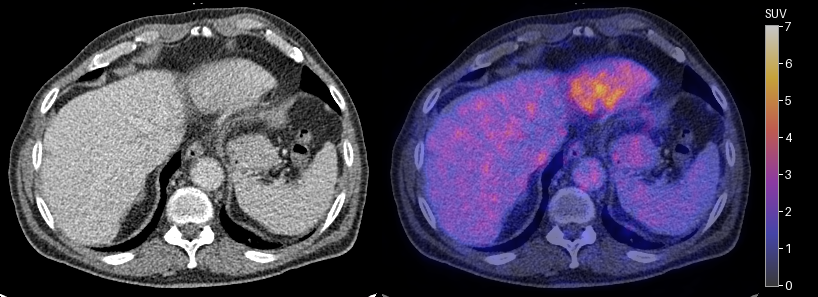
18F-FDG PET/CT, transverse slice; left: CT; right: fused PET/CT.
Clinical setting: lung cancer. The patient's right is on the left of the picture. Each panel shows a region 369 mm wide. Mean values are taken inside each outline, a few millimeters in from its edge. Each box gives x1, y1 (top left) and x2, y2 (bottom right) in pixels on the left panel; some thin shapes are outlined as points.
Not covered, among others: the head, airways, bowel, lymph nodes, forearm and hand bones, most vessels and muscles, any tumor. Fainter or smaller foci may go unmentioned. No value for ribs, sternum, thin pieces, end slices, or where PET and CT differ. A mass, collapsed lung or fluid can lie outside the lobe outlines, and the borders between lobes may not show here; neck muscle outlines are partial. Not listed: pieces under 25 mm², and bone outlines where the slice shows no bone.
Lower chest and upper abdomen.
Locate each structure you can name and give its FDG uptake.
The right adrenal gland is at x1=140 y1=190 x2=143 y2=199. Liver, x1=43 y1=70 x2=182 y2=243, SUVmean about 2.1. Left lower lobe at outline 223,207 233,223 279,245 255,248 233,239 221,222. The right lower lobe is at outline 175,154 179,154 180,162 166,181 165,203 154,228 142,242 128,250 110,250 110,247 125,243 142,232 152,220 161,199 161,172. Right middle lobe: x1=86 y1=69 x2=102 y2=77. Left upper lobe: outline 304,67 316,75 328,89 337,109 322,97 303,88 301,81. Spleen, x1=233 y1=143 x2=337 y2=233, SUVmean about 1.7. Stomach x1=227 y1=135 x2=276 y2=171 and x1=272 y1=114 x2=282 y2=122: SUVmean about 2.2. Myocardium at x1=250 y1=94 x2=259 y2=99. The right ventricle is at x1=189 y1=58 x2=269 y2=111, SUVmean about 3.5. Aorta, x1=190 y1=157 x2=223 y2=189, SUVmean about 2.1. Inferior vena cava, x1=150 y1=127 x2=183 y2=163, SUVmean about 2.2. Left deep back muscles, x1=198 y1=244 x2=249 y2=271, SUVmean about 0.7. Right deep back muscles x1=132 y1=244 x2=185 y2=271: SUVmean about 0.5. The vertebrae (parts of two levels) are at x1=166 y1=227 x2=180 y2=236 and x1=201 y1=227 x2=212 y2=236 and outline 166,235 169,238 187,241 210,237 212,240 208,243 201,243 195,249 192,257 195,263 189,266 190,257 186,249 177,243 167,242. Right ribs at x1=89 y1=55 x2=100 y2=68 and x1=41 y1=89 x2=57 y2=113 and x1=33 y1=144 x2=40 y2=168 and x1=38 y1=198 x2=52 y2=228 and x1=104 y1=254 x2=132 y2=263. Left ribs: x1=330 y1=87 x2=343 y2=108 and x1=344 y1=143 x2=352 y2=165 and x1=321 y1=194 x2=343 y2=231 and x1=245 y1=251 x2=272 y2=262.